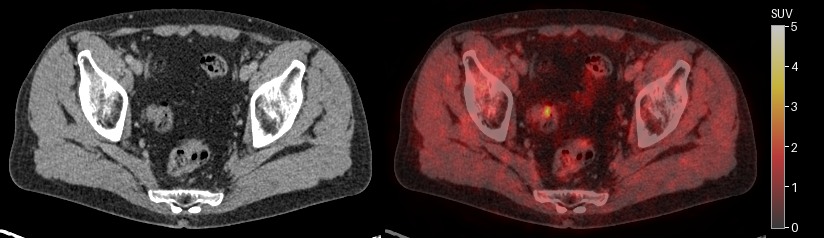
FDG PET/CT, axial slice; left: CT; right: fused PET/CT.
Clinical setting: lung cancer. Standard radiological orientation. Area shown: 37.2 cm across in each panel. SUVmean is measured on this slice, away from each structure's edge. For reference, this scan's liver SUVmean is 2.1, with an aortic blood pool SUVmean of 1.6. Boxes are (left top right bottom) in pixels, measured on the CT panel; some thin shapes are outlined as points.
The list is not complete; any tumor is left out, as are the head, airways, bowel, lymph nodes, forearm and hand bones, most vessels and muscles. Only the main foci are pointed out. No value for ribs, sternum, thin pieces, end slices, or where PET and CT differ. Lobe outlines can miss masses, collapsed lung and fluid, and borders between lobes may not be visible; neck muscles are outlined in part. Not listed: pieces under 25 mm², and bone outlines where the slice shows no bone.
Pelvis.
Structures:
- Left external iliac artery: (250 61 257 69)
- Right external iliac artery: (125 55 132 63)
- Left external iliac vein: (239 64 252 80)
- Right external iliac vein: (132 61 141 74)
- Left gluteus maximus: (227 139 349 208); SUVmean about 0.9
- Right gluteus maximus: (36 127 147 204); SUVmean about 0.9
- Left gluteus medius: (305 68 348 146); SUVmean about 1.1
- Right gluteus medius: (30 59 70 137); SUVmean about 1.1
- Left gluteus minimus: outline 312,67 318,72 320,98 317,114 298,137 284,141 282,139 301,112; SUVmean about 1.3
- Right gluteus minimus: (56 52 90 129); SUVmean about 1.3
- Left iliopsoas: (252 44 303 84); SUVmean about 1.2
- Right iliopsoas: (79 37 129 84); SUVmean about 1.2
- Left ilium and acetabulum: (250 61 304 146); SUVmean about 1.0
- Right ilium: (78 50 127 140); SUVmean about 1.1
- Sacrum: (148 190 223 212); SUVmean about 0.8